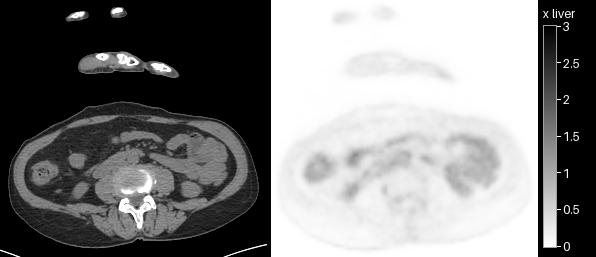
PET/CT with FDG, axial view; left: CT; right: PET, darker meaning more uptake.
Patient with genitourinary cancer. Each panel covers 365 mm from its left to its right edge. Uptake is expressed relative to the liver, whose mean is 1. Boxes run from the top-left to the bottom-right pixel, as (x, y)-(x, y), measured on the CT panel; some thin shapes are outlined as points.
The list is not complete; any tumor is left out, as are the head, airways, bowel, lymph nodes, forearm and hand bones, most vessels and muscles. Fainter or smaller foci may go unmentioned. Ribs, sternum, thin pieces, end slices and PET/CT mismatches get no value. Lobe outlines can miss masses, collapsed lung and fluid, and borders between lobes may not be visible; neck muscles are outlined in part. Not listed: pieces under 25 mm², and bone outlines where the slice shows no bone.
Abdomen.
The right kidney is at (70, 181)-(90, 200), mean uptake 0.9 times the liver's. The aorta is at (127, 154)-(138, 164). Inferior vena cava at (120, 161)-(124, 166). Left deep back muscles, (146, 205)-(182, 233), mean uptake 0.2 times the liver's. Right deep back muscles (94, 212)-(134, 236): mean uptake 0.2 times the liver's. Left psoas (154, 167)-(172, 193): mean uptake 0.2 times the liver's. The right psoas is at (95, 175)-(113, 201), mean uptake 0.2 times the liver's. The vertebrae (parts of two levels) are at (138, 179)-(150, 191) and (124, 190)-(131, 192) and (143, 195)-(156, 208) and (119, 198)-(128, 210) and outline (144, 203) (148, 203) (150, 208) (141, 214) (141, 225) (138, 227) (134, 215) (130, 212) (125, 212) (123, 209) (125, 204) (128, 204) (135, 210) (139, 210), mean uptake 0.3 times the liver's.